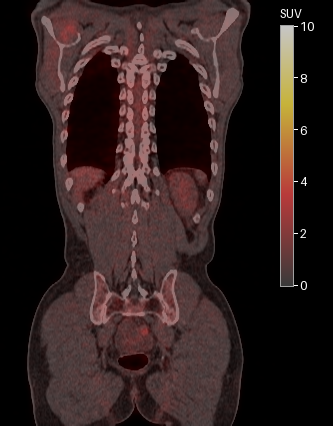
18F-FDG PET/CT, coronal slice; fused image.
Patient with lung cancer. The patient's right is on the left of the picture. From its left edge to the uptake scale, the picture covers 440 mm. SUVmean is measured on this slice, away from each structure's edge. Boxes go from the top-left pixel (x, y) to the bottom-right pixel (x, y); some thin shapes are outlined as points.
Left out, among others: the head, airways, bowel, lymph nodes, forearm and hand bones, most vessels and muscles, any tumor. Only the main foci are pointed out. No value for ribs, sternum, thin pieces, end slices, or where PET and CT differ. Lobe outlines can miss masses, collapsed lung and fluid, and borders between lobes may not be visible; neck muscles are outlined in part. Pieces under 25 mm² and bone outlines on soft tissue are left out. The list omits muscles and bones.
The plane lies in the back part of the trunk.
On this slice:
- Left kidney: (170, 173) to (197, 213); SUVmean 1.5
- Liver: (73, 167) to (101, 189)
- Left lower lobe: (155, 56) to (209, 175); SUVmean 0.4
- Right lower lobe: (67, 71) to (119, 172); SUVmean 0.5
- Right upper lobe: (81, 53) to (115, 78); SUVmean 0.8
- Spleen: (195, 171) to (204, 181)